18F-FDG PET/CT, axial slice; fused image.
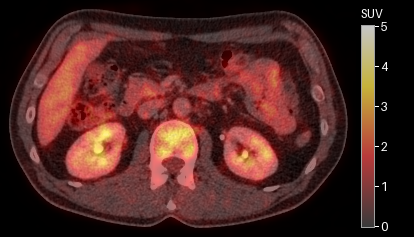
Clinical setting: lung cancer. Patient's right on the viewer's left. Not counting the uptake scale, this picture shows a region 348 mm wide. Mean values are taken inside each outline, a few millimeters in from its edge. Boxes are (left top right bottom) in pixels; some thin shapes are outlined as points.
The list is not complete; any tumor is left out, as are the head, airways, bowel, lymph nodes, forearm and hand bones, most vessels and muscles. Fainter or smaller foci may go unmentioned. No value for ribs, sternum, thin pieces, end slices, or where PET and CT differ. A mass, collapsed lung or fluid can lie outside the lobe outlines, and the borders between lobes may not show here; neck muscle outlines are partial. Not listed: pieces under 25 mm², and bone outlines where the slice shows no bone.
Abdomen.
| Structure | Location | Uptake |
|---|---|---|
| gallbladder | (87 64 102 74) | - |
| left kidney | (223 126 277 179) | SUVmean 2.0, similar to the liver |
| right kidney | (66 123 125 177) | SUVmean 2.4, above the liver |
| liver | outline 97,38 105,38 105,45 83,70 59,133 43,145 38,139 37,120 44,89 75,44 | SUVmean 2.0 |
| pancreas | (126 77 166 100) | SUVmean 1.5, below the liver |
| aorta | (172 98 190 116) | SUVmean 1.1, below the liver |
| inferior vena cava | (138 100 162 117) | SUVmean 1.2, below the liver |
| left deep back muscles | (180 178 262 216) | SUVmean 0.6 |
| right deep back muscles | (80 178 165 214) | SUVmean 0.6 |
| left psoas | (198 129 211 166) | - |
| right psoas | (134 132 146 165) | SUVmean 0.7 |
| vertebrae (parts of two levels) | (149 120 196 188) and (178 174 183 183) and (158 175 166 183) and (167 201 174 208) | SUVmean 2.8 |
| right ribs | (27 106 34 120) and (30 147 37 160) and (69 181 80 186) | - |
| left ribs | (311 86 323 100) and (321 120 327 133) and (306 158 314 173) and (264 186 279 190) | - |